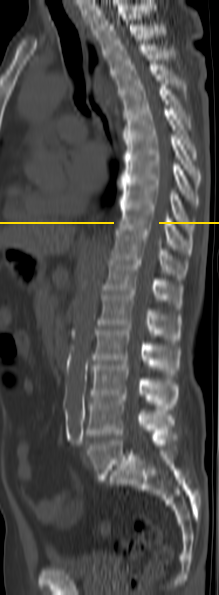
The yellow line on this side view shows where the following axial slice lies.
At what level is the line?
The line crosses the T10 vertebral body.
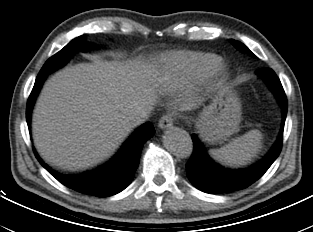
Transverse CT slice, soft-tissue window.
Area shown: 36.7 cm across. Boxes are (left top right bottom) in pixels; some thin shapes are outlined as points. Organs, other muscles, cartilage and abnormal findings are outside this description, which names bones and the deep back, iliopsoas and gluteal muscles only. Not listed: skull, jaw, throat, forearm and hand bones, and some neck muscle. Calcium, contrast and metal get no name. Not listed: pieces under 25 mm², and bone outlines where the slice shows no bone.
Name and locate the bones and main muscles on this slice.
The part of T9 is at (157 197 160 210). T10 vertebra at (134 146 183 198). Left 6th rib: (248 41 266 60). Left 7th rib: (280 74 290 95). Left 8th rib at (283 118 290 140). Left 9th rib: (258 161 278 186). The left 10th rib is at outline 188,185 202,193 222,197 223,199 222,201 210,201 197,197 190,193. Right 6th rib at (49 43 62 55). Right 7th rib: (24 77 34 98). The right 8th rib is at (21 122 29 145). Right 9th rib at (42 169 68 193). Right 10th rib at (109 186 133 200). Left deep back muscles: (163 195 204 211). The right deep back muscles are at (117 195 154 209).